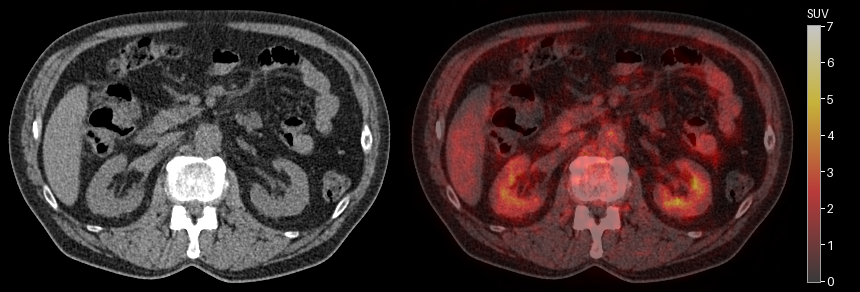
PET/CT with FDG, axial view; left: CT; right: fused PET/CT.
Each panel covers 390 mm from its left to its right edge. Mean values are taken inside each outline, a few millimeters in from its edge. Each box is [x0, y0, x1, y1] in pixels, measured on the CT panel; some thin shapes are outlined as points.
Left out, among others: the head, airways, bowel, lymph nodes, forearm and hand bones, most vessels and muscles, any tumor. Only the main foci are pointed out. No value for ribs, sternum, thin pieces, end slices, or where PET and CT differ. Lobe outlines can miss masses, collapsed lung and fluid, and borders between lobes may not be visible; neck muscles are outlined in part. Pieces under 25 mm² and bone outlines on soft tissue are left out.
The slice passes through the abdomen.
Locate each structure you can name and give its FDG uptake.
The left kidney is at [249, 158, 308, 216], mean SUV 2.5. Right kidney [86, 155, 142, 216]: mean SUV 2.5. Liver [43, 86, 87, 205]: mean SUV 1.4. Pancreas [152, 104, 199, 133]: mean SUV 1.5. Aorta, [194, 123, 221, 153], mean SUV 1.9. IVC: [159, 132, 179, 145]. Left paraspinal muscles [202, 223, 279, 266]: mean SUV 0.7. Right paraspinal muscles, [108, 226, 185, 265], mean SUV 0.7. Left psoas muscle at [228, 174, 241, 209]. Right psoas muscle: [151, 178, 164, 211]. Vertebrae (parts of two levels) [167, 157, 226, 201] and [170, 206, 183, 228] and [204, 206, 217, 228] and outline 183,215 192,226 196,226 198,220 203,217 208,219 211,226 201,228 197,232 199,251 196,257 187,254 190,245 189,232 183,227 178,228 178,222: mean SUV 1.9. The right ribs are at [34, 121, 36, 136] and [43, 184, 56, 206] and [86, 226, 101, 231]. The left ribs are at [362, 126, 372, 149] and [333, 197, 348, 217] and [285, 232, 298, 237].
On PET there is increased uptake at [271, 199, 277, 203] and [290, 180, 293, 187], in or next to the left kidney (brightest of these: SUV up to 4.5 here).